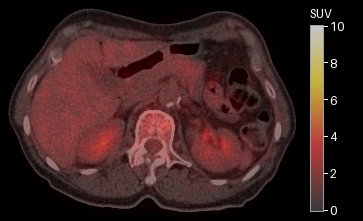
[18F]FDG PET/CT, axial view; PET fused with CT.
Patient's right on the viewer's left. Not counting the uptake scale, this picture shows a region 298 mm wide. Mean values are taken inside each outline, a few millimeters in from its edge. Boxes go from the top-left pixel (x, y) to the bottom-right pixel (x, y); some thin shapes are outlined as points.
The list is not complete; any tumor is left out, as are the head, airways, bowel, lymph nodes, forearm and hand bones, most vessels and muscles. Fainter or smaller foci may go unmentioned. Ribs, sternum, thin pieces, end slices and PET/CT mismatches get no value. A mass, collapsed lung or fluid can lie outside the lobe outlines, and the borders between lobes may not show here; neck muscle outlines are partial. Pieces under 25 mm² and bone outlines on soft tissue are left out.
The slice passes through the abdomen.
| Structure | Location | Uptake |
|---|---|---|
| gallbladder | (85, 63) to (114, 91) | SUVmean 1.4, below the liver |
| left kidney | (191, 129) to (241, 171) | SUVmean 2.1, above the liver |
| right kidney | (77, 118) to (124, 162) | SUVmean 2.7, above the liver |
| liver | (31, 32) to (165, 163) | SUVmean 1.8 |
| pancreas | (135, 63) to (199, 86) | SUVmean 1.7, similar to the liver |
| spleen | (240, 150) to (251, 168) | - |
| stomach | (146, 40) to (202, 63) | SUVmean 0.9, below the liver |
| aorta | (159, 86) to (179, 105) | SUVmean 1.4, below the liver |
| inferior vena cava | (122, 90) to (142, 106) | - |
| left deep back muscles | (159, 167) to (216, 200) | SUVmean 0.8 |
| right deep back muscles | (77, 164) to (142, 194) | SUVmean 0.7 |
| vertebrae (parts of two levels) | (126, 110) to (190, 166) and (137, 157) to (142, 163) and (154, 158) to (164, 165) and (146, 170) to (154, 183) | SUVmean 2.5 |
| right ribs | (28, 75) to (36, 89) and (23, 115) to (28, 133) and (46, 157) to (57, 169) and (80, 169) to (94, 173) | - |
| left ribs | (265, 81) to (275, 97) and (276, 123) to (279, 139) and (243, 166) to (258, 179) and (212, 180) to (227, 183) | - |